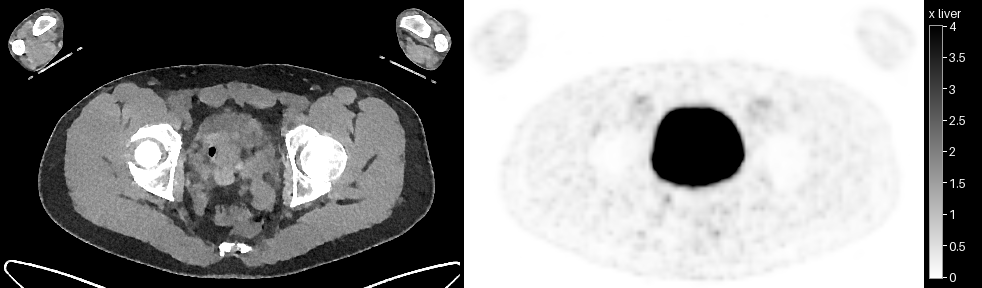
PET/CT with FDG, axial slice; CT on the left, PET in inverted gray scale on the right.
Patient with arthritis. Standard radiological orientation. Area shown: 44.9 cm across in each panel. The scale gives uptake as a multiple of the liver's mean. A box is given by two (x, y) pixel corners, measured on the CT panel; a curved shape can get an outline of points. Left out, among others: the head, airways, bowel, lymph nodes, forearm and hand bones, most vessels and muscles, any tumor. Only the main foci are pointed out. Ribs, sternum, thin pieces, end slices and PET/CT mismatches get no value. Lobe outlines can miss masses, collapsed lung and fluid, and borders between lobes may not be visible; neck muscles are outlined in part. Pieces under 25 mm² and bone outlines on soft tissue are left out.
Pelvis.
Urinary bladder, (195, 111)-(274, 170), peak above 4 times the liver's mean, the top of the scale. The left external iliac or femoral artery is at (297, 98)-(309, 109). Right external iliac or femoral artery at (168, 97)-(178, 108). Left external iliac or femoral vein: (285, 106)-(299, 123). Right external iliac or femoral vein at (176, 104)-(189, 120). Left gluteus maximus, outline (396, 180) (395, 202) (381, 219) (316, 243) (286, 259) (272, 262) (253, 259) (257, 247) (308, 213) (324, 207) (349, 206), mean uptake 0.2 times the liver's. Right gluteus maximus, outline (71, 178) (78, 178) (111, 197) (161, 213) (182, 232) (204, 244) (210, 252) (209, 260) (187, 262) (132, 234) (90, 219) (74, 203), mean uptake 0.2 times the liver's. The left gluteus medius is at (353, 126)-(399, 197), mean uptake 0.2 times the liver's. Right gluteus medius, (66, 110)-(118, 192), mean uptake 0.2 times the liver's. Left gluteus minimus outline (364, 120) (370, 126) (370, 154) (352, 186) (344, 191) (342, 184) (353, 163) (360, 140) (360, 123): mean uptake 0.3 times the liver's. The right gluteus minimus is at outline (110, 124) (135, 186) (120, 176) (106, 156) (105, 132), mean uptake 0.2 times the liver's. The left iliopsoas is at (303, 97)-(346, 128), mean uptake 0.3 times the liver's. Right iliopsoas (126, 89)-(172, 122): mean uptake 0.3 times the liver's. The left hip bone around the acetabulum is at (284, 125)-(331, 207), mean uptake 0.2 times the liver's. The right ilium and acetabulum are at (129, 123)-(180, 201), mean uptake 0.1 times the liver's. The coccyx or lowest sacrum is at (218, 243)-(251, 254). Left femur (301, 132)-(346, 181): mean uptake 0.1 times the liver's. The right femur is at (134, 139)-(162, 168).
Increased uptake in or close to the urinary bladder lies at (186, 107)-(280, 188); peak above 4 times the liver's mean, the top of the scale. The bladder's area of uptake on PET is larger than its outline on the CT.